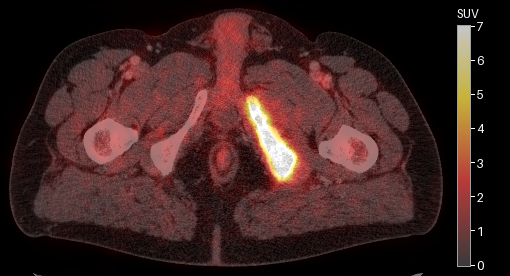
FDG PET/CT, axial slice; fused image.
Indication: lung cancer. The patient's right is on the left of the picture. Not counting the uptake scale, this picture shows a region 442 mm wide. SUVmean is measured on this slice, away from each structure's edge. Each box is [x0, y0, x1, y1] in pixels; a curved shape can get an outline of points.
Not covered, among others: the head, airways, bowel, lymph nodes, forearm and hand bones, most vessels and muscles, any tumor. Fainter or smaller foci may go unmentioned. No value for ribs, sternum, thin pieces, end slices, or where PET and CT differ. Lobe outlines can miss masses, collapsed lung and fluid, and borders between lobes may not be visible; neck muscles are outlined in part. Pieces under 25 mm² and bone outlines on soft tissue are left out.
Pelvis.
[{"structure": "left gluteus maximus", "location": "[240, 176, 408, 237]", "uptake": "SUVmean 0.8"}, {"structure": "right gluteus maximus", "location": "[46, 172, 192, 237]", "uptake": "SUVmean 0.7"}, {"structure": "left iliopsoas", "location": "[337, 113, 346, 125]"}, {"structure": "left inferior pubic (ischiopubic) ramus and ischium", "location": "outline 248,95 258,100 259,108 266,115 266,124 275,129 295,154 293,170 283,180 277,179 268,167 267,155 248,110", "uptake": "no mean, as the focus overlaps it"}, {"structure": "right inferior pubic (ischiopubic) ramus and ischium", "location": "outline 202,89 206,89 206,101 181,138 169,173 162,174 151,159 151,146 163,142 185,124 194,99", "uptake": "SUVmean 1.4"}, {"structure": "left femur", "location": "[319, 125, 377, 172]", "uptake": "SUVmean 1.4"}, {"structure": "right femur", "location": "[83, 118, 137, 163]", "uptake": "SUVmean 1.5"}]
Increased uptake in the left hip bone covers [246, 97, 297, 180] (peak above SUV 7, the top of the scale).